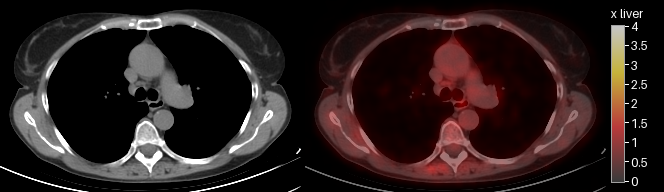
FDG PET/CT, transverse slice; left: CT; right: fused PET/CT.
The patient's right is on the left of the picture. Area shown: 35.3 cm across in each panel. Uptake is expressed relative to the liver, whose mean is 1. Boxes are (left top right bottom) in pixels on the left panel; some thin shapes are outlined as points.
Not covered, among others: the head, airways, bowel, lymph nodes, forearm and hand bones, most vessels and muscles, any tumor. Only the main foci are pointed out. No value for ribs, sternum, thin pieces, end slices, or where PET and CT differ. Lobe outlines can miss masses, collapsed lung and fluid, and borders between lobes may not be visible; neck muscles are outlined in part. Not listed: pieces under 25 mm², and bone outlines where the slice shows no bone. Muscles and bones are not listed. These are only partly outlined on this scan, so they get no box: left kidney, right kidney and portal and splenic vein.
The slice passes through the chest.
Anatomy and uptake:
- Left lower lobe: (164 108 247 158); mean uptake 0.2 times the liver's
- Right lower lobe: outline 143,102 147,105 147,112 135,122 128,149 121,157 110,162 95,162 77,153 70,145 71,142 86,140 115,141 127,130; mean uptake 0.3 times the liver's
- Left upper lobe: (150 26 251 110); mean uptake 0.2 times the liver's
- Right upper lobe: (48 28 144 142); mean uptake 0.2 times the liver's
- Aorta: (130 44 163 76) and (153 109 174 130); mean uptake 0.8 times the liver's
- Pulmonary artery: (164 80 183 103)
Focal uptake in the right deep back muscles, at (124 167 129 170): peak uptake 1.5 times the liver's mean.